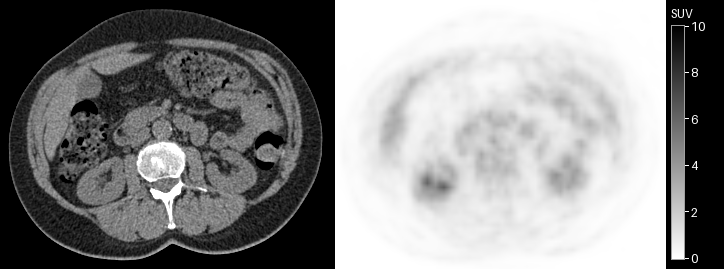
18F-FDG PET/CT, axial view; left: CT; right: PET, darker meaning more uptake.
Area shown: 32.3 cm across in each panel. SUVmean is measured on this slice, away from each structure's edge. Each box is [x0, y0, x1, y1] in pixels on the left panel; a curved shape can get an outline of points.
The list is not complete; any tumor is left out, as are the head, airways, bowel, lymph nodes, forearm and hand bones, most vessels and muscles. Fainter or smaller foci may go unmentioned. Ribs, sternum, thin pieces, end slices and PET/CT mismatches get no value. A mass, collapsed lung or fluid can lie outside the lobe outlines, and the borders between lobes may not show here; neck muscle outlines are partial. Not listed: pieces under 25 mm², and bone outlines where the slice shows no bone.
Abdomen.
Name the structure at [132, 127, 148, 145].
Inferior vena cava.
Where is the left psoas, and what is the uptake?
At [187, 149, 202, 180]; SUVmean 0.9.
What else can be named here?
Vertebra: [137, 143, 185, 180] and outline 180,183 182,185 179,192 171,201 171,220 174,226 169,228 166,206 159,197 154,197 151,190 168,193; SUVmean 2.3
Right deep back muscles: [101, 201, 165, 237]; SUVmean 0.8
Pancreas: [127, 106, 163, 122]; SUVmean 1.9
Aorta: [152, 118, 171, 138]; SUVmean 2.4
Gallbladder: [77, 72, 100, 97]; SUVmean 1.2
Right kidney: [77, 156, 123, 203]; SUVmean 3.6
Right psoas: [123, 158, 139, 192]; SUVmean 1.2
Left kidney: [206, 150, 256, 192]; SUVmean 2.9
Left deep back muscles: [175, 192, 239, 232]; SUVmean 0.7
Liver: [44, 67, 90, 157] and [92, 53, 146, 74]; SUVmean 2.2
Increased uptake in or close to the right kidney lies at [87, 175, 114, 192]; peak SUV 6.2 in this picture.